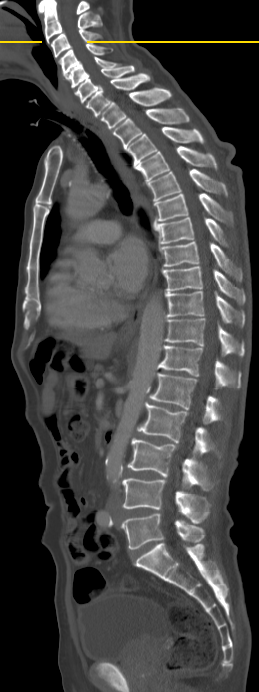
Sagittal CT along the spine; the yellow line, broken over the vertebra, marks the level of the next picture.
The line runs through the body of C3.
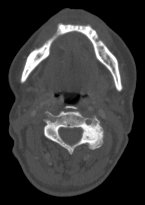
CT, axial slice, bone window.
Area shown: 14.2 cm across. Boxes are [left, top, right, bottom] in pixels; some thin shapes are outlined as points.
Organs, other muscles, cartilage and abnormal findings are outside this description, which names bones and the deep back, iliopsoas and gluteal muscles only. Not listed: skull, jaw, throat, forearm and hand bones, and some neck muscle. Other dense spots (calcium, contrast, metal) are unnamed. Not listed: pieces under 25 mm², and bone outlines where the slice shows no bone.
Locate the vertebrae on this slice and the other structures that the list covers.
C3 vertebra: [44, 112, 103, 154]